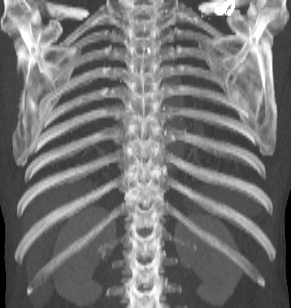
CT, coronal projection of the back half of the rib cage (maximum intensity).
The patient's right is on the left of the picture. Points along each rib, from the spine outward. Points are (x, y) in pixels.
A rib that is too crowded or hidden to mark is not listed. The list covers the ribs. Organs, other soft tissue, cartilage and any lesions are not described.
Right rib 1: (114, 12) (93, 15)
Right rib 2: (113, 21)
Right rib 3: (114, 38) (93, 38)
Right rib 4: (114, 54) (93, 56)
Right rib 5: (114, 73) (93, 75) (72, 84)
Right rib 6: (114, 92) (93, 96) (72, 104)
Right rib 7: (114, 111) (93, 115) (72, 124)
Right rib 8: (114, 133) (93, 139) (72, 149)
Right rib 9: (114, 157) (93, 166) (72, 175)
Right rib 10: (114, 183) (94, 195) (74, 207)
Right rib 11: (115, 213) (94, 232) (73, 248)
Right rib 12: (115, 242)
Left rib 1: (193, 13)
Left rib 2: (213, 32)
Left rib 3: (173, 36) (193, 35)
Left rib 4: (172, 54) (193, 52)
Left rib 5: (172, 70) (193, 71) (213, 80)
Left rib 6: (172, 89) (193, 91) (214, 97)
Left rib 7: (172, 111) (193, 113) (214, 119)
Left rib 8: (172, 134) (193, 138) (214, 147)
Left rib 9: (172, 159) (193, 170) (214, 177)
Left rib 10: (173, 183) (194, 195) (215, 207)
Left rib 11: (174, 212) (194, 229) (215, 242)
Left rib 12: (193, 246)